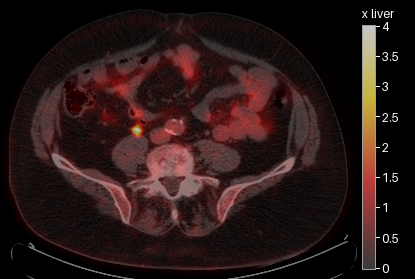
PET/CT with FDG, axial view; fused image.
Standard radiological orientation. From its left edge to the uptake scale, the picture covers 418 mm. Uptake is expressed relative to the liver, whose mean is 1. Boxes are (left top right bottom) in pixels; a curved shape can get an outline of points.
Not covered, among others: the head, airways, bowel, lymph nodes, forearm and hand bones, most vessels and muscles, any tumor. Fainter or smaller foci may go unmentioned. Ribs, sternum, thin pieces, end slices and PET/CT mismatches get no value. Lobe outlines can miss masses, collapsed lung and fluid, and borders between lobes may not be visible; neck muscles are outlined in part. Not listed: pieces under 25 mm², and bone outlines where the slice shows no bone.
Lower abdomen, at the iliac crests.
| Structure | Location | Uptake |
|---|---|---|
| aorta | (173 121 182 131) | - |
| left common iliac artery | (176 126 182 134) | - |
| right common iliac artery | (164 121 173 132) | - |
| inferior vena cava | (150 128 168 143) | - |
| left deep back muscles | (180 201 214 235) | mean uptake 0.3 times the liver's |
| right deep back muscles | (133 199 169 233) | mean uptake 0.4 times the liver's |
| left gluteus medius | outline 277,176 283,178 279,184 234,208 236,198 242,191 | - |
| right gluteus medius | outline 61,171 74,174 105,190 112,200 114,214 107,213 96,197 63,179 | mean uptake 0.3 times the liver's |
| left psoas | (198 141 237 171) | mean uptake 0.4 times the liver's |
| right psoas | (114 136 146 172) | mean uptake 0.4 times the liver's |
| right iliacus | (88 171 110 180) | - |
| left ilium | outline 290,158 294,160 287,171 240,190 224,219 219,219 217,204 225,190 259,179 | mean uptake 0.8 times the liver's |
| right ilium | outline 53,154 93,178 120,187 130,206 128,223 122,220 113,197 105,187 59,167 | mean uptake 0.8 times the liver's |
| vertebrae (parts of two levels) | (148 145 191 169) and outline 185,167 192,175 217,180 217,185 205,183 200,189 196,189 186,183 180,195 174,199 166,197 155,187 133,190 128,185 132,181 149,178 152,170 171,169 174,172 and (184 184 195 195) and (172 211 176 218) | - |
There is increased uptake outside the named organs at (132 124 140 135) (peak above 4 times the liver's mean, the top of the scale).